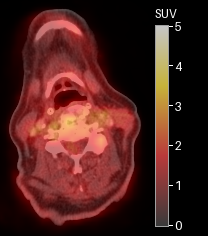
[18F]FDG PET/CT, transverse slice; fused image.
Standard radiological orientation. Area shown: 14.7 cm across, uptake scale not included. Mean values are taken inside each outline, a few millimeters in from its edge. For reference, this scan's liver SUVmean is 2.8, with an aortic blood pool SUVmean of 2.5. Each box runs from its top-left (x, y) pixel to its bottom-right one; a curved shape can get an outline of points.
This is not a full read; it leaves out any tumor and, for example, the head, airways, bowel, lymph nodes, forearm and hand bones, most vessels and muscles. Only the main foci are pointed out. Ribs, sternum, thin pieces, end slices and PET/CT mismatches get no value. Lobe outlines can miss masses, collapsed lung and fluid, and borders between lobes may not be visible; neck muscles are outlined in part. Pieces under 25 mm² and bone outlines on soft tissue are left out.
Level of the middle cervical spine.
[{"structure": "cervical vertebrae (parts of two levels)", "location": "(70, 106) to (78, 112) and outline (65, 115) (73, 116) (66, 119) (67, 124) (84, 122) (89, 126) (96, 122) (96, 126) (103, 129) (95, 134) (103, 136) (106, 145) (93, 148) (88, 145) (89, 135) (67, 140) (59, 138) (56, 131) (52, 138) (45, 138) (48, 130) (60, 128) and (85, 138) to (103, 152) and (47, 141) to (64, 155) and (73, 155) to (81, 172)", "uptake": "SUVmean 2.3"}]